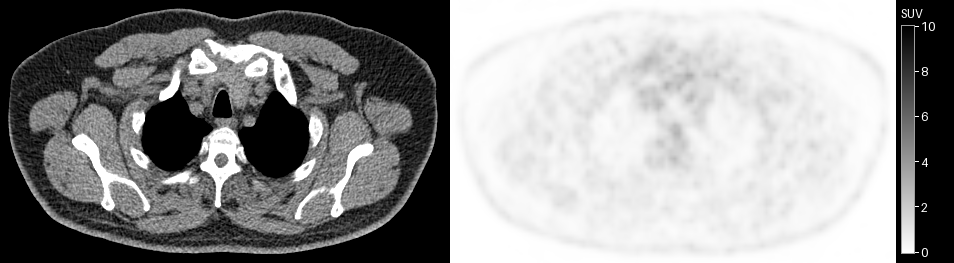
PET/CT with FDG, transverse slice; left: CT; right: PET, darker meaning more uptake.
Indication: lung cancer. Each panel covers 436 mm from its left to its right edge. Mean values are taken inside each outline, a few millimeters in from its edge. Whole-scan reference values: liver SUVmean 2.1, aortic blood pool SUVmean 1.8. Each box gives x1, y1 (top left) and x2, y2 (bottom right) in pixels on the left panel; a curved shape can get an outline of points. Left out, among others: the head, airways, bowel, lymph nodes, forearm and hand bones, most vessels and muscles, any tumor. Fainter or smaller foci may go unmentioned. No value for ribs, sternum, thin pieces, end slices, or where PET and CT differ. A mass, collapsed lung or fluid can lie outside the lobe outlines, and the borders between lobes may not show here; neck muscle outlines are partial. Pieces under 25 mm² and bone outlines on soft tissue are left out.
Lower neck and top of the chest.
Left upper lobe, x1=240 y1=93 x2=308 y2=176, SUVmean about 0.4, well below the liver. The right upper lobe is at x1=143 y1=94 x2=209 y2=169, SUVmean about 0.4, well below the liver. Left thyroid lobe x1=227 y1=75 x2=249 y2=107: SUVmean about 1.8, similar to the liver. Right thyroid lobe: x1=213 y1=75 x2=226 y2=84. Left deep back muscles, x1=224 y1=176 x2=256 y2=207, SUVmean about 0.4. The right deep back muscles are at x1=183 y1=174 x2=214 y2=207, SUVmean about 0.7. Left clavicle x1=245 y1=57 x2=268 y2=76: SUVmean about 1.4. Right clavicle, x1=186 y1=48 x2=216 y2=73, SUVmean about 2.2. The left scapula is at outline 365,142 372,146 372,150 360,157 352,168 340,197 342,211 332,215 334,199 325,189 310,198 297,217 297,209 306,196 323,186 327,189 334,187 345,173 350,151, SUVmean about 0.8. The right scapula is at outline 80,133 85,133 95,142 105,167 135,183 147,201 146,209 134,188 114,180 110,189 113,207 107,209 103,206 104,190 100,178 90,158 72,142, SUVmean about 0.7. Sternum at x1=207 y1=41 x2=262 y2=63. The vertebrae (parts of two levels) are at x1=209 y1=128 x2=239 y2=142 and outline 210,145 234,146 234,162 240,168 227,175 220,185 219,205 215,204 217,182 208,170 201,169 201,163 209,156, SUVmean about 1.1. The right ribs are at x1=160 y1=76 x2=179 y2=99 and x1=133 y1=114 x2=143 y2=133 and x1=201 y1=143 x2=206 y2=153 and x1=132 y1=149 x2=148 y2=167 and x1=167 y1=172 x2=190 y2=182. The left ribs are at x1=272 y1=54 x2=296 y2=104 and x1=309 y1=117 x2=322 y2=145 and x1=238 y1=147 x2=244 y2=160 and x1=293 y1=160 x2=313 y2=181.